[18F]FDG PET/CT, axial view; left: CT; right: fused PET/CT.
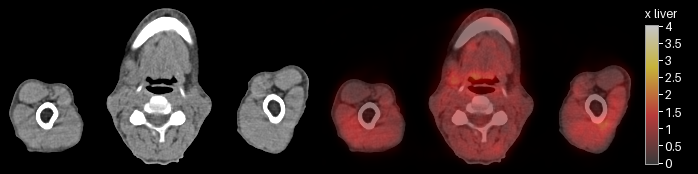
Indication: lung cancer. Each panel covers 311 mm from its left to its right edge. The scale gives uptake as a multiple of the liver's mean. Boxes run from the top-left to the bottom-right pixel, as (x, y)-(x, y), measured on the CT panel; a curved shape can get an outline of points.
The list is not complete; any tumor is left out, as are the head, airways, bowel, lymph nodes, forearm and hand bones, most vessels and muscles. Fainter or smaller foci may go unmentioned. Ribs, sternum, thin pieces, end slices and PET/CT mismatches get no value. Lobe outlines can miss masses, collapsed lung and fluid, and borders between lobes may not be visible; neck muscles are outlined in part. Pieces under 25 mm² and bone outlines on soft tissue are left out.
Level of the middle cervical spine.
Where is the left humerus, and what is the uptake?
At (263, 94)-(284, 122); about 0.5 x liver.
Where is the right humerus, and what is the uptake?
At (36, 102)-(57, 128); about 0.5 x liver.
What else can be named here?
Cervical vertebrae (parts of two levels): (150, 96)-(166, 105) and (145, 104)-(152, 111) and (164, 104)-(169, 112) and (130, 110)-(144, 122) and (171, 110)-(184, 117) and (133, 118)-(184, 140)
A focus of increased uptake lies at the level of the middle of the neck, near the midline, in front of the spine, at (128, 71)-(172, 86); up to 1.8 x liver. Focal uptake in the left arm or shoulder, at (266, 101)-(293, 134): up to 1.7 x liver.